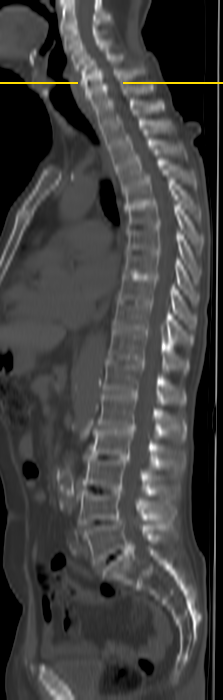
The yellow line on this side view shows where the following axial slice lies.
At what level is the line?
The slice is at C6.
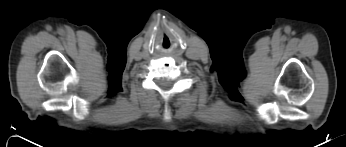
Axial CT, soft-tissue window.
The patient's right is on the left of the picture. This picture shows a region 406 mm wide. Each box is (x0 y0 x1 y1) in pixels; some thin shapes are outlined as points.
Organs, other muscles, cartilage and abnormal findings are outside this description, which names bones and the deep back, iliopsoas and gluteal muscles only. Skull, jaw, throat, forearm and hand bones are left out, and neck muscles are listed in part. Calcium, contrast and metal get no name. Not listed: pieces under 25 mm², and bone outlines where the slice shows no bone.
[{"structure": "C6 vertebra", "location": "outline 165,58 172,59 177,66 185,62 187,71 182,66 174,77 151,79 166,98 157,89 144,87 144,79 140,76 148,74 150,71 147,67 151,61"}, {"structure": "part of C7", "location": "(164 79 194 95) and (165 112 168 118)"}, {"structure": "left clavicle", "location": "(259 103 277 121)"}, {"structure": "right clavicle", "location": "(73 96 86 116)"}, {"structure": "left humerus", "location": "(275 58 313 105)"}, {"structure": "right humerus", "location": "(38 50 76 95)"}, {"structure": "left scapula", "location": "(278 104 306 118)"}, {"structure": "right scapula", "location": "(44 93 72 109)"}, {"structure": "left deep back muscles (part)", "location": "(174 93 194 114)"}, {"structure": "right deep back muscles (part)", "location": "(138 91 158 111)"}]